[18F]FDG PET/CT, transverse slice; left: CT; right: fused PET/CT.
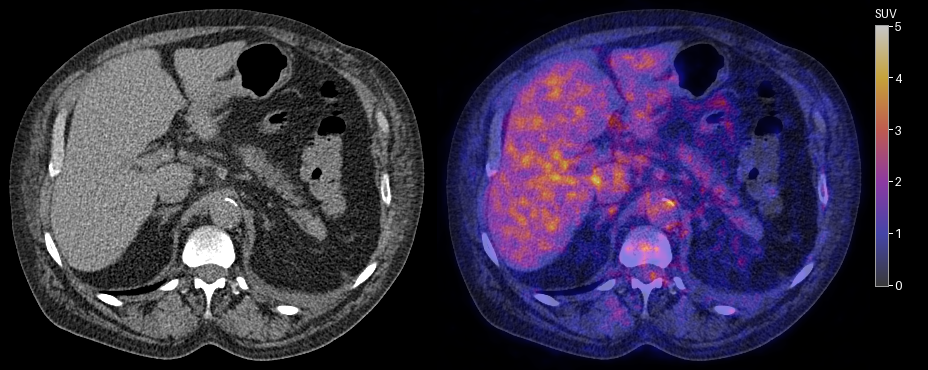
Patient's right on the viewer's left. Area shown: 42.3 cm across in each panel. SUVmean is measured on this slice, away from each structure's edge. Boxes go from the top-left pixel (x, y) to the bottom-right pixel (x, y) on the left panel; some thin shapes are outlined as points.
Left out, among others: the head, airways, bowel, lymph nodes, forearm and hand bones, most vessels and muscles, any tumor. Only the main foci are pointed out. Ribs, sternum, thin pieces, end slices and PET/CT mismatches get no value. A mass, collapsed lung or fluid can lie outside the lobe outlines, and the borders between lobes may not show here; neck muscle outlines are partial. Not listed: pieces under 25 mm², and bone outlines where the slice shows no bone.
Abdomen.
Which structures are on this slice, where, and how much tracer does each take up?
Structures:
Left adrenal gland: (260, 213) to (270, 229)
Right adrenal gland: (154, 205) to (179, 223)
Liver: (51, 41) to (244, 271); SUVmean about 2.2
Pancreas: outline (234, 144) (250, 144) (264, 150) (265, 157) (278, 165) (295, 185) (293, 194) (299, 196) (302, 203) (292, 203) (275, 187) (260, 180) (256, 172) (232, 152) and (297, 208) to (321, 231)
Stomach: (206, 41) to (291, 110); SUVmean about 0.4
Aorta: (209, 198) to (241, 227); SUVmean about 2.1
Inferior vena cava: (159, 178) to (188, 201); SUVmean about 2.1
Portal and splenic vein: (137, 147) to (175, 169) and (283, 204) to (296, 217); SUVmean about 1.4
Left deep back muscles: (216, 293) to (278, 338); SUVmean about 0.7
Right deep back muscles: (128, 293) to (202, 335); SUVmean about 1.1
Vertebra: (183, 235) to (235, 266) and outline (196, 279) (201, 279) (206, 284) (213, 284) (219, 279) (224, 279) (221, 288) (217, 286) (211, 293) (208, 302) (208, 314) (206, 314) (208, 309) (206, 305) (208, 304) (206, 303) (205, 290) (201, 286) (196, 288)
Right ribs: (49, 164) to (58, 174) and (45, 232) to (59, 263) and (160, 280) to (178, 289) and (97, 293) to (121, 304)
Left ribs: (380, 175) to (390, 203) and (354, 262) to (376, 286) and (236, 277) to (247, 288) and (279, 305) to (298, 314)